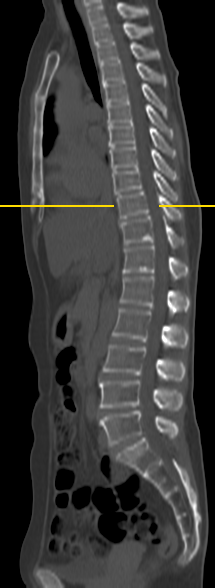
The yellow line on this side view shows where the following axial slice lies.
The line crosses the T10 vertebral body.
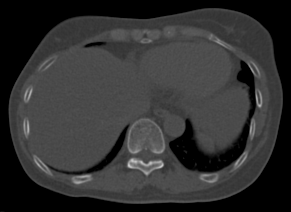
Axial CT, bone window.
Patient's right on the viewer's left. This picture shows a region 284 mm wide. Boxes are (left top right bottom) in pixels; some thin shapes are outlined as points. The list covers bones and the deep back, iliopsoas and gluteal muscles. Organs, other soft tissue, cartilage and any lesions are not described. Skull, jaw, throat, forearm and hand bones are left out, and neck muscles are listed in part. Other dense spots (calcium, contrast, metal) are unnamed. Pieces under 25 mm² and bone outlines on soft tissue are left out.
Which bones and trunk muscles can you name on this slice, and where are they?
Anatomy:
T10 vertebra: (127 119 165 154) and (126 158 163 175)
Left 5th rib: (209 34 233 49)
Left 6th rib: (248 62 259 78)
Left 7th rib: (256 90 261 107)
Left 8th rib: (250 119 255 139)
Left 9th rib: (231 151 247 170)
Left 10th rib: (199 173 218 182)
Right 6th rib: (39 57 55 70)
Right 7th rib: (23 86 31 102)
Right 8th rib: (23 119 28 138)
Right 9th rib: (34 156 51 175)
Right 10th rib: (72 174 92 182)
Left deep back muscles: (153 171 196 190)
Right deep back muscles: (99 171 142 189)